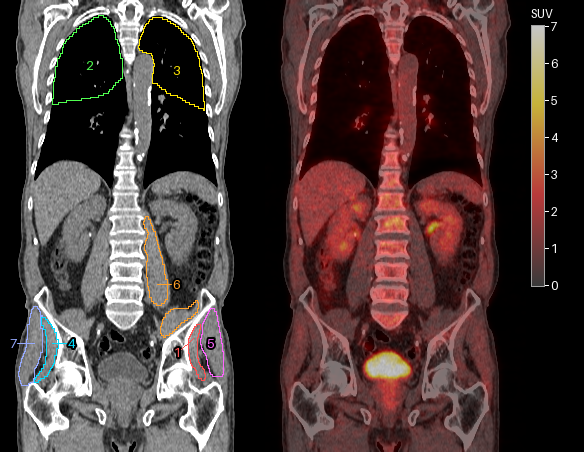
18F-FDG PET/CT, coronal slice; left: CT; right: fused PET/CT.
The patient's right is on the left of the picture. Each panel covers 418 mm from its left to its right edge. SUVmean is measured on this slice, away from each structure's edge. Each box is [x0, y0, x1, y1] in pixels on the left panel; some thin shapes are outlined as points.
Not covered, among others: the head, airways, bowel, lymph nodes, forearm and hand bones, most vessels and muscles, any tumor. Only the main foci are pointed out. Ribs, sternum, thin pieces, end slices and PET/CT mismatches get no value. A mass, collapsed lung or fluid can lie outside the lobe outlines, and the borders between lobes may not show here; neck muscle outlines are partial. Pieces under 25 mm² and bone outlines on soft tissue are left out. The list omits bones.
The plane lies in the back part of the trunk.
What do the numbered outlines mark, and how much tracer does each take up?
1: left gluteus minimus, SUVmean 0.9
2: right upper lobe, SUVmean 0.5
3: left upper lobe, SUVmean 0.5
4: right gluteus minimus, SUVmean 0.7
5: left gluteus medius, SUVmean 1.0
6: left iliopsoas, SUVmean 0.7
7: right gluteus medius, SUVmean 1.0
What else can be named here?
Urinary bladder: [98, 356, 146, 383]; peak above SUV 7, the top of the scale
Left kidney: [149, 199, 197, 260]; SUVmean 2.2
Right kidney: [62, 193, 104, 262]; SUVmean 2.3
Liver: [33, 161, 100, 245]; SUVmean 1.7
Left lower lobe: [144, 84, 215, 187]; SUVmean 0.4
Right lower lobe: [35, 79, 125, 185]; SUVmean 0.5
Spleen: [151, 171, 215, 203]; SUVmean 1.4
Aorta: [133, 54, 152, 157]; SUVmean 1.4
Right deep back muscles: [111, 0, 117, 1]
Right psoas: [82, 218, 108, 303]; SUVmean 0.9
Right iliopsoas: [51, 304, 87, 335]; SUVmean 0.8
On PET there is increased uptake at [163, 223, 172, 232], in or next to the left kidney (peak SUV 5.8 in this picture).